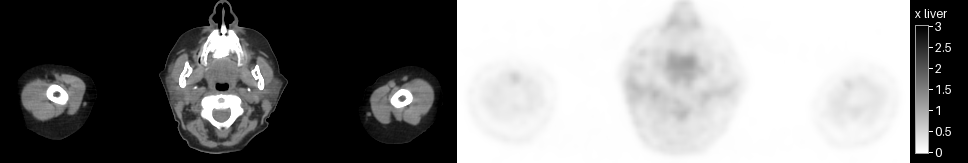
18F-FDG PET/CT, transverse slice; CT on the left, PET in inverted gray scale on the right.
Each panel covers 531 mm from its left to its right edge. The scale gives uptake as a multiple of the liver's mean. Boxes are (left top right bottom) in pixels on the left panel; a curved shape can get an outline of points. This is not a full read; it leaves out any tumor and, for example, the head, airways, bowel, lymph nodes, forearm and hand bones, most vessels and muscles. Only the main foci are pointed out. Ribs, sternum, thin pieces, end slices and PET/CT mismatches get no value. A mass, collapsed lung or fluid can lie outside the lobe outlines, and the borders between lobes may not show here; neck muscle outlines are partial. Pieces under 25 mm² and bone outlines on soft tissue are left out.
Level of the upper cervical spine.
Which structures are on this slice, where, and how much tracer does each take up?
Outlined structures:
Left humerus: (391 89 412 107); mean uptake 0.2 times the liver's
Right humerus: (47 85 66 103); mean uptake 0.2 times the liver's
Cervical vertebra: (202 95 242 127); mean uptake 0.6 times the liver's